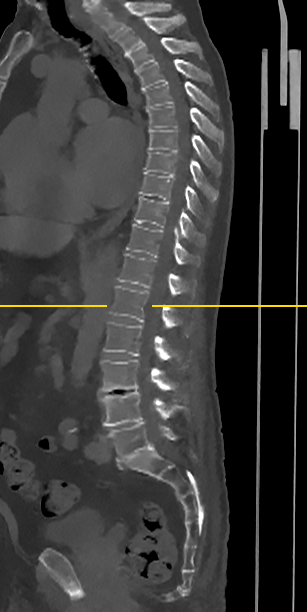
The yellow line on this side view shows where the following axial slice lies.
The slice is at L1.
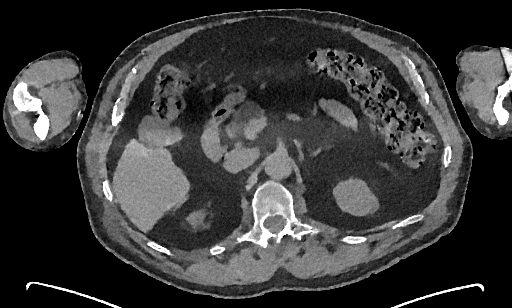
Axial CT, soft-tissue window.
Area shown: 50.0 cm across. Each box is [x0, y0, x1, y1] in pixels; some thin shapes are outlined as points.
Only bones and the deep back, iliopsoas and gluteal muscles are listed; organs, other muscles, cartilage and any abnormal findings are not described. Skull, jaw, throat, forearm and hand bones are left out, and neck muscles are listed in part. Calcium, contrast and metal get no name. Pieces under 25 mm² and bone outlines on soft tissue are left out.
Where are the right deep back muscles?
At [191, 247, 274, 281].
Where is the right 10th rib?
At [103, 180, 111, 199].
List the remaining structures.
Right 11th rib: [147, 242, 170, 253]
L1 vertebra: [237, 180, 317, 244]
Part of T12: [263, 240, 267, 246]
Left 12th rib: [343, 236, 365, 243]
Left 10th rib: [445, 147, 450, 166]
Left deep back muscles: [286, 236, 360, 275]
Right humerus: [14, 81, 49, 140]
Left humerus: [494, 67, 511, 125]
Right 9th rib: [112, 105, 122, 124]
Right 12th rib: [211, 247, 223, 253]
Left 11th rib: [392, 214, 424, 227]